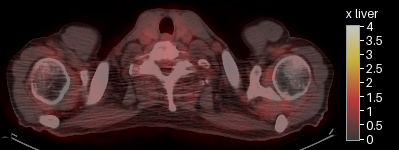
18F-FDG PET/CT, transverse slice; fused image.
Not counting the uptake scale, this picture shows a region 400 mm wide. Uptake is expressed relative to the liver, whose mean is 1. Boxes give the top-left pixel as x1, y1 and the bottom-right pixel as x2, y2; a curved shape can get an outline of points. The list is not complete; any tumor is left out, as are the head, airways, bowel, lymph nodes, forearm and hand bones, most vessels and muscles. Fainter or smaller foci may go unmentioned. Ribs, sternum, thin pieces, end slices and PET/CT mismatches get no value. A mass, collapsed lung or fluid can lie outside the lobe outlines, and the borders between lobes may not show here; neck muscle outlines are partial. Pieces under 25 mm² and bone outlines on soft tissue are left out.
Level of the thoracic inlet.
Anatomy and uptake:
- Left thyroid lobe: x1=174 y1=20 x2=186 y2=37
- Right thyroid lobe: x1=146 y1=21 x2=158 y2=39
- Left deep back muscles: x1=175 y1=81 x2=197 y2=108
- Right deep back muscles: x1=136 y1=78 x2=161 y2=104
- Left clavicle: x1=223 y1=51 x2=238 y2=85
- Right clavicle: x1=86 y1=63 x2=107 y2=103
- Left humerus: x1=272 y1=56 x2=310 y2=100
- Right humerus: x1=31 y1=58 x2=69 y2=104
- Left scapula: x1=245 y1=67 x2=282 y2=100 and x1=275 y1=115 x2=287 y2=131
- Right scapula: x1=40 y1=115 x2=58 y2=127 and x1=81 y1=71 x2=89 y2=98
- Vertebrae (parts of two levels): x1=136 y1=42 x2=189 y2=59 and outline 180,62 195,65 197,70 181,74 176,79 171,92 174,105 172,111 169,109 167,90 154,72 139,75 129,73 132,64 140,66 151,63 163,76 169,76
- Left rib: x1=198 y1=59 x2=206 y2=63